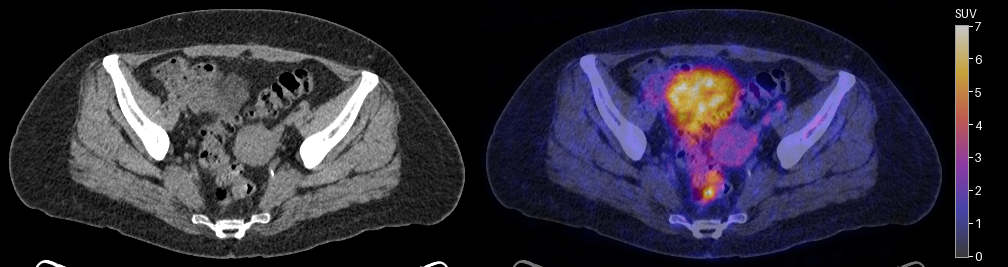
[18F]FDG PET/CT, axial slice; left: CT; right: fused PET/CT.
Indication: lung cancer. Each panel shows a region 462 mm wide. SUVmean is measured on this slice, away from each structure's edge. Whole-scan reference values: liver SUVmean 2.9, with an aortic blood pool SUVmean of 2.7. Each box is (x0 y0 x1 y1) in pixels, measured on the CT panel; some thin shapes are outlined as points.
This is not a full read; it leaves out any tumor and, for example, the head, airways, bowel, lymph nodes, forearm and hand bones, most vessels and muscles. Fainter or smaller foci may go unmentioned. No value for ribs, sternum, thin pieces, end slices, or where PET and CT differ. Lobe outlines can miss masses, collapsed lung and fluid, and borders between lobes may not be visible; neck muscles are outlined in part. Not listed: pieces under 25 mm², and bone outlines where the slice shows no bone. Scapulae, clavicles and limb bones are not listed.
Pelvic level.
Left iliac artery at (299 101 308 108). Right iliac artery at (167 93 176 100). Left iliac vein: (284 112 294 125). The right iliac vein is at (177 99 186 109). Left gluteus maximus (275 172 396 228): mean SUV 0.6. The right gluteus maximus is at outline 73,144 79,144 90,155 116,170 171,193 188,215 188,228 178,228 154,212 81,183 73,174, mean SUV 0.7. The left gluteus medius is at (318 103 394 182), mean SUV 0.8. Right gluteus medius, outline 86,83 94,84 109,122 149,171 101,157 84,145 78,134 78,124 81,90, mean SUV 0.8. Left gluteus minimus, outline 370,90 379,93 376,111 353,142 330,157 330,150 355,122 364,96, mean SUV 1.1. Right gluteus minimus outline 101,73 111,81 115,102 139,136 142,151 130,142 110,114 98,88: mean SUV 0.9. The left iliopsoas muscle is at (295 81 359 135), mean SUV 1.0. The right iliopsoas muscle is at (127 76 177 128), mean SUV 0.9. Left pelvic bone, outline 363,72 374,73 376,85 363,96 356,117 345,134 316,165 307,168 301,157 301,144 333,123 354,100, mean SUV 1.4. Right pelvic bone outline 109,55 117,55 117,66 135,105 168,136 168,148 162,158 155,158 147,151 143,139 124,115 112,75 103,65 104,58: mean SUV 1.2. Sacrum at outline 261,213 268,213 268,222 250,223 240,237 235,237 237,228 223,229 225,235 220,237 206,223 192,220 193,215 203,215 212,224 223,220 243,220 245,223 253,215.
Further areas of uptake in the abdomen or pelvis: (190 70 257 132) and (225 174 239 198); brightest of these: peak above the display maximum of SUV 7.